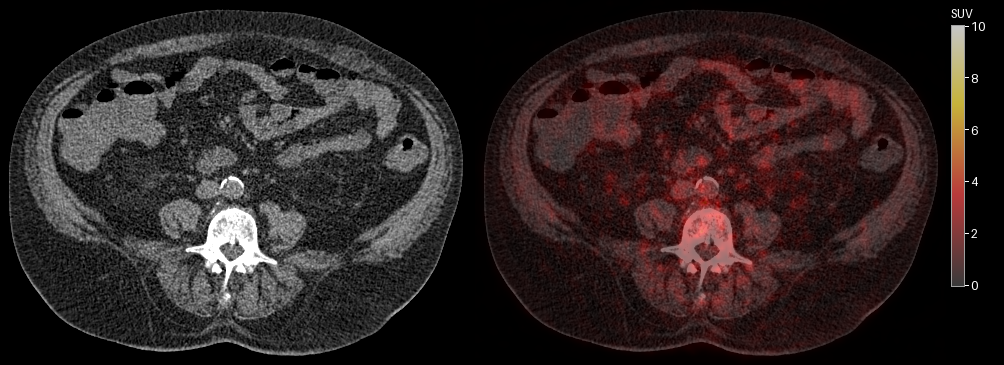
[18F]FDG PET/CT, axial slice; CT on the left, PET fused with CT on the right.
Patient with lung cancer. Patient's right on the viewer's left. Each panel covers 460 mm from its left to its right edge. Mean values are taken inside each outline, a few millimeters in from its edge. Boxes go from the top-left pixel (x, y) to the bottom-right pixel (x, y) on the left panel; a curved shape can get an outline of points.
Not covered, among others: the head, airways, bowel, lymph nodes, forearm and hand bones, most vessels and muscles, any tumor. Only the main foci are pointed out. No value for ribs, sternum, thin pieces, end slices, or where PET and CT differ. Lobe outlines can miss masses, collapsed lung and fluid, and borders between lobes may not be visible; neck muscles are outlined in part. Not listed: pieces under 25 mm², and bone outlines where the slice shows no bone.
Abdomen.
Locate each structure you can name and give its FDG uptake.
Aorta (221, 177) to (243, 198): SUVmean 2.3. Inferior vena cava, (196, 180) to (220, 198), SUVmean 2.0. Left deep back muscles, (233, 263) to (300, 316), SUVmean 1.2. Right deep back muscles, (159, 257) to (220, 313), SUVmean 1.2. Left psoas (262, 203) to (303, 247): SUVmean 1.1. The right psoas is at (164, 200) to (203, 233), SUVmean 1.2. Vertebrae (parts of two levels), outline (227, 209) (238, 209) (252, 217) (257, 229) (257, 248) (264, 256) (274, 259) (275, 264) (239, 262) (230, 269) (224, 287) (227, 266) (223, 261) (218, 258) (210, 261) (198, 251) (185, 249) (204, 245) (211, 220) and (213, 265) to (220, 271) and (238, 265) to (244, 271), SUVmean 2.4.